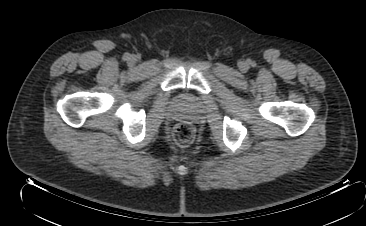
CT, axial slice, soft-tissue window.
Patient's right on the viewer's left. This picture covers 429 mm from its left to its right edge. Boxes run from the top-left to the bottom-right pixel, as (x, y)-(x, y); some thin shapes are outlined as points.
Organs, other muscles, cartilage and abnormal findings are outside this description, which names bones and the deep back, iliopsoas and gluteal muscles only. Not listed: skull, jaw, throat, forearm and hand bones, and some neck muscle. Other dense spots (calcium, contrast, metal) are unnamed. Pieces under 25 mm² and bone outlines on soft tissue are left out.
Pelvis.
Left ischium: (223, 116)-(246, 151). Left pubic bone: (187, 68)-(209, 93). Right ischium at (120, 109)-(144, 143). The right pubic bone is at (161, 66)-(184, 90). Coccyx or lowest sacrum at (178, 166)-(185, 173). The left femur is at (259, 101)-(313, 135). The right femur is at (57, 91)-(114, 126). Left gluteus maximus at (199, 133)-(321, 188). Right gluteus maximus: (49, 124)-(164, 186). Left iliopsoas: (256, 70)-(278, 95). The right iliopsoas is at (97, 59)-(119, 83).